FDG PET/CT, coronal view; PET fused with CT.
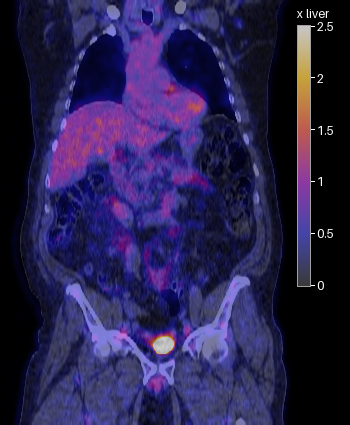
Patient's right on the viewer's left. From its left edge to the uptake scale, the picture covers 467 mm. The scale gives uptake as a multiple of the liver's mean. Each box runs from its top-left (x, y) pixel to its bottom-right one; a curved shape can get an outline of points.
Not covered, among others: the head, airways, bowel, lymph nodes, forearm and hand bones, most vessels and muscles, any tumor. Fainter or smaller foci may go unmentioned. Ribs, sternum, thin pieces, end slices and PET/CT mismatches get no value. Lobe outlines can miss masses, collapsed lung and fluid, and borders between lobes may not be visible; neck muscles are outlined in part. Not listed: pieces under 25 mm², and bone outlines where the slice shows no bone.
The plane lies in the middle of the trunk.
Anatomy and uptake:
- Urinary bladder: (151, 341) to (174, 352); peak over 2.5 x liver, where the scale ends
- Liver: (49, 103) to (169, 193); here 1.0 times the whole liver's mean
- Right middle lobe: (70, 84) to (124, 111); mean uptake 0.3 times the liver's
- Left upper lobe: (168, 31) to (235, 118); mean uptake 0.2 times the liver's
- Right upper lobe: (76, 34) to (124, 83); mean uptake 0.2 times the liver's
- Pancreas: (123, 172) to (151, 208) and outline (152, 159) (155, 162) (159, 162) (160, 159) (166, 159) (167, 162) (171, 162) (172, 166) (180, 166) (181, 169) (188, 169) (191, 166) (191, 177) (185, 183) (176, 183) (175, 175) (166, 165) (155, 165) (152, 171) (143, 171); mean uptake 0.7 times the liver's
- Stomach: (180, 128) to (202, 161); mean uptake 0.6 times the liver's
- Left thyroid lobe: (153, 6) to (159, 24)
- Right thyroid lobe: (131, 3) to (141, 21); mean uptake 0.5 times the liver's
- Myocardium: outline (172, 91) (193, 91) (194, 94) (199, 94) (207, 106) (206, 115) (200, 124) (197, 124) (196, 127) (167, 127) (164, 124) (159, 115) (159, 109) (161, 112) (166, 112) (169, 119) (172, 119) (173, 122) (179, 122) (180, 125) (188, 125) (189, 122) (193, 122) (200, 115) (199, 103) (196, 99) (192, 99) (191, 96) (166, 99) (167, 94) (171, 94); mean uptake 0.8 times the liver's
- Right atrium: (121, 91) to (148, 121); mean uptake 0.8 times the liver's
- Left ventricle: (159, 97) to (199, 124); mean uptake 1.0 times the liver's
- Right ventricle: (149, 112) to (163, 127)
- Aorta: (125, 41) to (161, 105); mean uptake 0.8 times the liver's
- Left iliac artery: (183, 319) to (188, 324)
- Right external iliac artery: (124, 322) to (128, 327)
- Left external iliac or femoral vein: (183, 325) to (190, 333)
- Right external iliac or femoral vein: (123, 328) to (129, 333)
- Portal and splenic vein: (140, 169) to (152, 180) and (167, 175) to (174, 180) and (119, 141) to (125, 146)
- Pulmonary artery: (152, 69) to (168, 90); mean uptake 0.8 times the liver's
- Left gluteus medius: (241, 294) to (265, 340); mean uptake 0.3 times the liver's
- Left gluteus minimus: (232, 294) to (246, 346); mean uptake 0.3 times the liver's
- Right gluteus minimus: (70, 303) to (80, 330)
- Left iliopsoas: (189, 278) to (230, 327) and (222, 356) to (235, 383); mean uptake 0.2 times the liver's
- Right iliopsoas: (85, 291) to (121, 330) and (79, 356) to (94, 380); mean uptake 0.2 times the liver's
- Left hip bone around the acetabulum: outline (238, 275) (240, 278) (248, 278) (248, 283) (239, 287) (232, 300) (226, 325) (226, 336) (210, 336) (204, 349) (200, 349) (198, 355) (182, 352) (183, 344) (189, 334) (193, 334) (197, 328) (204, 328) (205, 325) (213, 324) (223, 300) (227, 296) (233, 278) (237, 278); mean uptake 0.5 times the liver's
- Left pubic bone: (159, 359) to (174, 383); mean uptake 0.5 times the liver's
- Right hip bone: outline (69, 284) (79, 284) (84, 299) (91, 306) (94, 315) (97, 316) (105, 331) (118, 331) (119, 334) (126, 334) (139, 352) (150, 362) (154, 362) (154, 374) (149, 375) (146, 383) (143, 380) (145, 372) (139, 356) (135, 352) (113, 352) (112, 347) (108, 346) (107, 343) (101, 343) (100, 340) (92, 340) (92, 331) (88, 327) (80, 303) (75, 296) (66, 293); mean uptake 0.5 times the liver's
- Left clavicle: (175, 3) to (185, 11)
- Right clavicle: (107, 6) to (118, 18)
- Left femur: (202, 337) to (227, 361) and (236, 419) to (245, 424); mean uptake 0.3 times the liver's
- Right femur: (93, 341) to (110, 358)
- Right ribs: (103, 25) to (114, 36) and (90, 37) to (95, 43) and (79, 50) to (83, 58) and (74, 66) to (78, 74) and (70, 81) to (74, 90) and (65, 100) to (69, 108) and (61, 119) to (65, 130) and (52, 141) to (56, 149) and (45, 175) to (48, 186)
- Left ribs: (180, 22) to (188, 30) and (198, 34) to (204, 40) and (213, 47) to (218, 55) and (219, 62) to (224, 68) and (225, 78) to (229, 86) and (229, 94) to (233, 102) and (236, 112) to (240, 121) and (244, 134) to (248, 143) and (254, 166) to (257, 174)